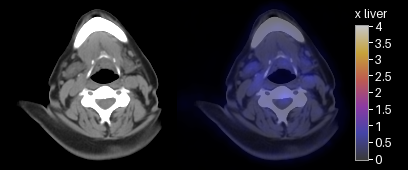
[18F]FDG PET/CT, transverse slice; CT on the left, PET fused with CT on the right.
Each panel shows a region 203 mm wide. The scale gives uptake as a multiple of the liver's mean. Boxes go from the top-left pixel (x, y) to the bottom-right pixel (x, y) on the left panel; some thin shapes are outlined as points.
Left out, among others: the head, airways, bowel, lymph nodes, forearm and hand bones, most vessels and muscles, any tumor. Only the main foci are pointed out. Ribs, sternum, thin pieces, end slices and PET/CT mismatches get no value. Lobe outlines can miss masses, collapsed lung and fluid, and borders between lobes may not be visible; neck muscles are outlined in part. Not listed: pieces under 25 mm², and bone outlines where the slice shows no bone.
Level of the middle cervical spine.
Anatomy and uptake:
- Cervical vertebrae (parts of two levels): outline (104, 86) (114, 90) (116, 96) (95, 98) (93, 101) (99, 108) (107, 110) (117, 101) (127, 101) (125, 105) (119, 105) (111, 111) (108, 116) (109, 123) (102, 122) (94, 108) (82, 103) (85, 96) (81, 94) (83, 90) (89, 90) (86, 94) (89, 97) (93, 94) (92, 91) and (117, 91) to (128, 100)